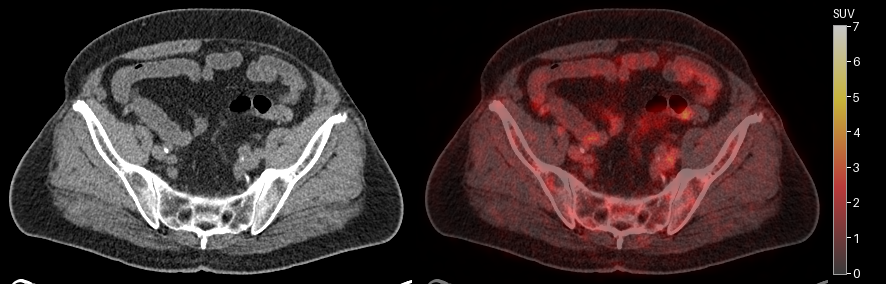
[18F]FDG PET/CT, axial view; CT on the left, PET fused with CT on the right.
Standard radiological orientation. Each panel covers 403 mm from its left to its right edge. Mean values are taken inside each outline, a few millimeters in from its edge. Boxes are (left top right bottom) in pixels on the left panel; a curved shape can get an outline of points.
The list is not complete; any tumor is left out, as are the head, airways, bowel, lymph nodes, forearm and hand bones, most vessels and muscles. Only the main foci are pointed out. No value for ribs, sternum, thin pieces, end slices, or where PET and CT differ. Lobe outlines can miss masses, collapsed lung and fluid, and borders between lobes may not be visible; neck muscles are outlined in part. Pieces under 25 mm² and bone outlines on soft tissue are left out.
Pelvis.
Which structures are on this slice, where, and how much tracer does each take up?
Outlined structures:
- Left iliac artery: (255 149 263 157)
- Right iliac artery: (163 144 171 152)
- Left iliac vein: (243 152 259 168)
- Right iliac vein: (152 146 165 159)
- Left deep back muscles: (212 237 237 251); SUVmean 1.3
- Right deep back muscles: (169 230 197 246); SUVmean 0.7
- Left gluteus maximus: (255 207 354 249); SUVmean 0.7
- Right gluteus maximus: (54 193 157 246); SUVmean 0.7
- Left gluteus medius: (286 133 360 211); SUVmean 0.8
- Right gluteus medius: (54 123 129 203); SUVmean 0.8
- Left gluteus minimus: outline 335,124 345,124 351,134 334,149 319,171 301,180 318,159; SUVmean 1.0
- Right gluteus minimus: outline 74,115 83,121 89,140 116,177 90,162 70,126 70,116; SUVmean 1.1
- Left iliopsoas: (264 106 331 168); SUVmean 0.8
- Right iliopsoas: (95 106 151 163); SUVmean 0.9
- Left ilium: outline 338,113 345,117 342,122 331,126 313,165 293,184 270,223 254,234 252,220 263,188 264,172 285,169 293,164 315,132; SUVmean 1.4
- Right ilium: outline 77,101 83,101 93,112 120,155 151,173 157,198 156,228 144,219 121,176 98,151 83,113 74,108; SUVmean 1.4
- Sacrum: (154 176 263 248); SUVmean 1.4